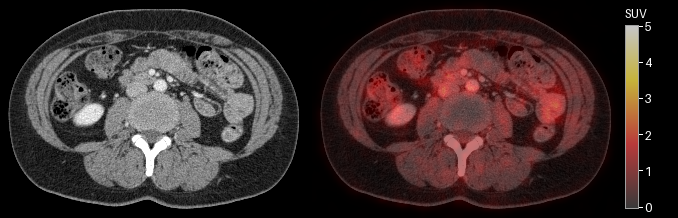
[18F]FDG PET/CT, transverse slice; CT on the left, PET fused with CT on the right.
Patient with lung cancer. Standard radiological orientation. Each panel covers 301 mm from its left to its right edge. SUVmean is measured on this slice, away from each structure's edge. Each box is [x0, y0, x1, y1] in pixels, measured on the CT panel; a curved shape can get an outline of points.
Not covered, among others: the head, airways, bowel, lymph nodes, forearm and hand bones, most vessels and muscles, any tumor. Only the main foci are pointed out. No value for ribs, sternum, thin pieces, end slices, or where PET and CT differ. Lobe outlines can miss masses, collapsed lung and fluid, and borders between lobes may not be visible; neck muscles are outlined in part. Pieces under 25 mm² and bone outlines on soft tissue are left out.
The slice passes through the abdomen.
| Structure | Location | Uptake |
|---|---|---|
| right kidney | [72, 103, 104, 126] | - |
| aorta | [154, 80, 165, 91] | - |
| inferior vena cava | [126, 83, 145, 96] | - |
| left deep back muscles | [157, 147, 215, 188] | SUVmean about 0.7 |
| right deep back muscles | [88, 146, 142, 185] | SUVmean about 0.6 |
| left psoas | [180, 101, 199, 137] | SUVmean about 1.0 |
| right psoas | [105, 98, 128, 134] | SUVmean about 0.8 |
| vertebra | outline 139,138 145,141 149,150 152,150 160,140 165,143 164,148 160,149 153,158 152,174 146,174 145,154 136,145 | - |